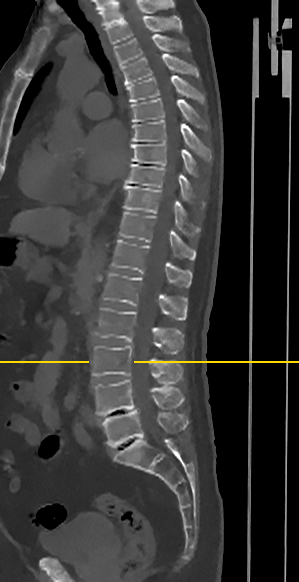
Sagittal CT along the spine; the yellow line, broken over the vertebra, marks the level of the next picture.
Level: L3.
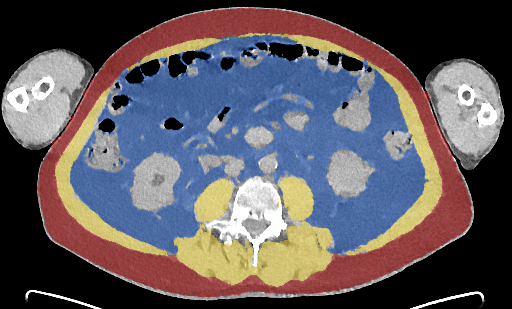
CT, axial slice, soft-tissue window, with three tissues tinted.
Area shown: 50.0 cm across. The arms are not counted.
Body composition at L3:
Blue: visceral fat, 364 cm²
Yellow: skeletal muscle, 150 cm²
Red: subcutaneous fat, 222 cm²